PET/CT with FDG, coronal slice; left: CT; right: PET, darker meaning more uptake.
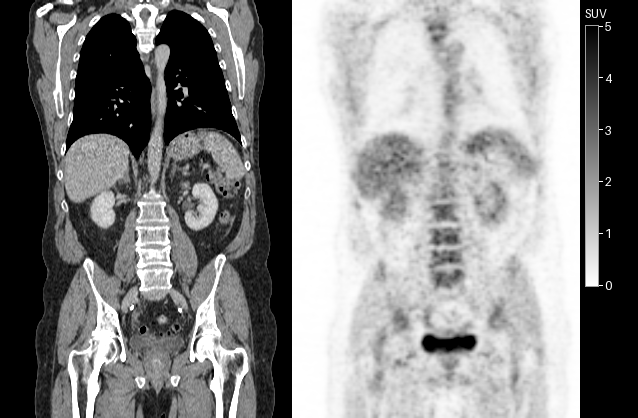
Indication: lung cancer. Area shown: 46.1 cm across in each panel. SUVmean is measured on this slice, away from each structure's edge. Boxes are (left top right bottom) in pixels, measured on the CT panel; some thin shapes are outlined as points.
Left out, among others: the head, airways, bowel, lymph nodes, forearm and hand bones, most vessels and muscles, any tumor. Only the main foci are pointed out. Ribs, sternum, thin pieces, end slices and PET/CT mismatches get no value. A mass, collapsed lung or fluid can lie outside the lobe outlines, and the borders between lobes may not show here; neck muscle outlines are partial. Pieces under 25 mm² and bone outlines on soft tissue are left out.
The plane lies in the middle of the trunk.
| Structure | Location | Uptake |
|---|---|---|
| left adrenal gland | (171 163 180 175) | - |
| right adrenal gland | (120 169 129 183) | - |
| urinary bladder | (130 336 183 348) | peak above SUV 5, the top of the scale |
| left kidney | (184 184 217 230) and (181 182 188 186) | SUVmean 1.8 |
| right kidney | (89 191 114 228) | SUVmean 2.0 |
| liver | (64 135 128 201) | SUVmean 2.3 |
| left lower lobe | (164 54 239 143) | SUVmean 0.4 |
| right lower lobe | (66 64 150 156) | SUVmean 0.4 |
| left upper lobe | (156 11 215 61) | SUVmean 0.4 |
| right upper lobe | (75 15 140 87) | SUVmean 0.4 |
| spleen | (197 131 243 181) | SUVmean 1.9 |
| stomach | (170 133 199 160) | SUVmean 2.4 |
| aorta | (146 45 169 177) | SUVmean 1.7 |
| left iliac vein | (170 289 186 308) | - |
| right iliac vein | (121 287 136 310) | SUVmean 1.2 |
| left deep back muscles | (151 0 159 5) | - |
| right deep back muscles | (125 0 135 5) | - |
| left gluteus medius | (219 262 247 342) | SUVmean 1.2 |
| right gluteus medius | (57 268 86 353) | SUVmean 0.9 |
| left gluteus minimus | outline 214,298 217,298 219,302 220,314 230,334 232,344 226,342 218,327 214,314 | SUVmean 1.3 |
| right gluteus minimus | outline 88,294 91,294 96,302 97,318 91,333 78,346 73,348 74,341 80,335 87,321 | SUVmean 1.1 |
| left psoas | (168 206 194 280) | SUVmean 0.9 |
| left iliopsoas | (190 268 213 306) | SUVmean 0.9 |
| right iliopsoas | (94 212 135 306) | SUVmean 0.9 |
| left ilium and acetabulum | outline 219,253 224,255 225,260 213,291 213,314 214,323 220,335 217,338 205,338 202,340 197,347 197,351 203,359 190,361 197,307 205,299 214,284 214,261 | SUVmean 1.7 |
| left inferior pubic (ischiopubic) ramus | (170 375 178 385) | - |
| right ilium and acetabulum | outline 85,259 91,259 93,276 100,295 117,313 117,325 119,326 125,356 124,361 121,361 120,351 110,340 96,338 92,335 92,332 96,329 99,309 92,285 85,271 | SUVmean 1.8 |
| right inferior pubic (ischiopubic) ramus | (135 377 144 387) | - |
| right clavicle | (62 0 70 3) | - |
| left femur | (196 336 247 417) | SUVmean 1.0 |
| right femur | (68 336 116 417) | SUVmean 1.1 |
| left scapula | outline 207,4 225,7 227,11 227,23 231,38 236,46 239,47 242,56 244,83 241,98 239,96 237,73 228,28 215,12 211,12 207,8 | SUVmean 1.4 |
| right scapula | outline 74,15 75,15 75,21 73,22 73,25 70,25 65,33 63,34 59,45 59,66 58,70 59,71 60,91 61,92 61,106 62,107 62,115 60,117 56,110 56,105 53,93 54,88 56,85 56,66 57,65 58,49 59,48 59,37 57,33 57,26 60,22 71,21 and (37 4 51 16) | SUVmean 1.3 |
| vertebrae (parts of 9 levels) | (162 0 167 5) and (132 4 157 12) and (132 13 156 33) and (137 34 153 46) and (140 47 150 53) and (143 187 159 196) and (136 202 167 222) and (135 227 168 245) and (135 246 170 267) and (137 268 172 290) | SUVmean 2.8 |
| right ribs | (123 13 131 20) and (89 15 98 25) and (78 36 84 44) and (73 52 78 61) and (71 71 75 78) and (70 88 73 100) and (68 112 72 125) and (61 142 65 155) and (57 171 61 179) and (61 201 67 211) | - |
| left ribs | (191 13 203 21) and (157 15 164 21) and (207 28 214 36) and (156 30 158 33) and (214 43 220 51) and (219 60 225 68) and (225 81 229 91) and (231 107 236 119) and (240 135 246 147) and (245 161 249 170) and (244 187 249 196) | - |